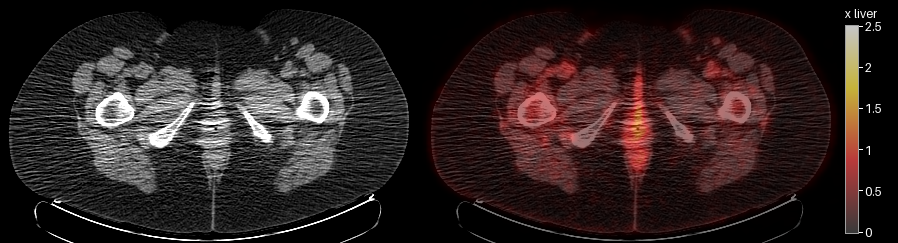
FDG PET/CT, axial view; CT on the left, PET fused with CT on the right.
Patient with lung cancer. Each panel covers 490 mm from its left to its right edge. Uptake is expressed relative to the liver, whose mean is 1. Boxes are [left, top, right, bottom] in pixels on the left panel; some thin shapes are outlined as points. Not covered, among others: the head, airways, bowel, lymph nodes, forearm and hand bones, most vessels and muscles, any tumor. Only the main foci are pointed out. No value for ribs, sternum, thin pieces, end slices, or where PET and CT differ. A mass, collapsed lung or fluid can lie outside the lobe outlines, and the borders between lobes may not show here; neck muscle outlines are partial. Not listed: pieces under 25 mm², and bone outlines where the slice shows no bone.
Pelvic level.
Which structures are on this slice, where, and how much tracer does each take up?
Structures:
- Left gluteus maximus: [280, 133, 334, 188]; mean uptake 0.3 times the liver's
- Right gluteus maximus: [86, 132, 152, 188]; mean uptake 0.3 times the liver's
- Right iliopsoas: [119, 85, 125, 91]
- Left inferior pubic (ischiopubic) ramus and ischium: outline 238,105 264,128 270,136 269,142 264,142 253,133
- Right inferior pubic (ischiopubic) ramus and ischium: outline 190,103 193,103 192,107 170,140 162,147 152,145 149,135 172,123; mean uptake 0.3 times the liver's
- Left femur: [296, 91, 328, 123]; mean uptake 0.5 times the liver's
- Right femur: [95, 92, 133, 127]; mean uptake 0.6 times the liver's